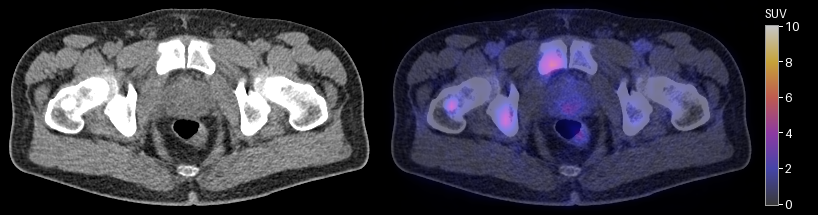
FDG PET/CT, transverse slice; left: CT; right: fused PET/CT.
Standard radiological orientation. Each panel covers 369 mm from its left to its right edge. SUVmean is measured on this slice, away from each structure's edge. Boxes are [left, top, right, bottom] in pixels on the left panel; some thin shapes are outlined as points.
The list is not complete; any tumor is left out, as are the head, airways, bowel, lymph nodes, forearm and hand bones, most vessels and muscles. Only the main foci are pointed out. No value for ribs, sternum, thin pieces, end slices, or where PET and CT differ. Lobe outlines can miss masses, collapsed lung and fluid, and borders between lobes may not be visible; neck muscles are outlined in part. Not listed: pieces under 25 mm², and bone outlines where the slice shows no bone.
The slice passes through the pelvis.
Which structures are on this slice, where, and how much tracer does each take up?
[{"structure": "right femoral artery", "location": "[105, 43, 112, 50]"}, {"structure": "left gluteus maximus", "location": "[205, 126, 343, 188]", "uptake": "SUVmean about 0.6"}, {"structure": "right gluteus maximus", "location": "[34, 134, 169, 188]", "uptake": "SUVmean about 0.5"}, {"structure": "left iliopsoas", "location": "[268, 46, 297, 76]", "uptake": "SUVmean about 0.7"}, {"structure": "right iliopsoas", "location": "[77, 49, 103, 71]", "uptake": "SUVmean about 0.8"}, {"structure": "left acetabulum and ischium", "location": "[235, 83, 270, 135]", "uptake": "SUVmean about 1.4"}, {"structure": "left pubic bone", "location": "[188, 40, 214, 73]", "uptake": "SUVmean about 1.6"}, {"structure": "right acetabulum and ischium", "location": "[106, 85, 136, 136]", "uptake": "SUVmean about 2.4"}, {"structure": "right pubic bone", "location": "[157, 40, 184, 73]"}, {"structure": "coccyx or lowest sacrum", "location": "[180, 166, 198, 175]"}, {"structure": "left femur", "location": "[253, 73, 327, 130]", "uptake": "SUVmean about 0.8"}, {"structure": "right femur", "location": "[45, 74, 119, 132]", "uptake": "SUVmean about 1.2"}]
Focal uptake over the right pubic bone, at [165, 59, 176, 69]: peak SUV 5.0 in this picture.